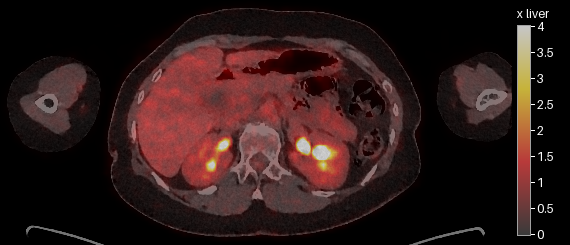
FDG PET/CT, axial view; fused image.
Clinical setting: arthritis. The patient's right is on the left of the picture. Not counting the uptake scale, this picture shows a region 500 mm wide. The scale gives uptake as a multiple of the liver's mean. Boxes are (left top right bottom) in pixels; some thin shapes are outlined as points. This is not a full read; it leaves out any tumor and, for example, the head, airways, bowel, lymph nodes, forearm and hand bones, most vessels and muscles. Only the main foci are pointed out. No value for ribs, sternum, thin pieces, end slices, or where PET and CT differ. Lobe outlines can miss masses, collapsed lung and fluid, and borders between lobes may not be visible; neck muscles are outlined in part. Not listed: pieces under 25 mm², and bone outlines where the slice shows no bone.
The slice passes through the abdomen.
Gallbladder: (189 73 209 105). The left kidney is at (292 132 349 186), mean uptake 1.8 times the liver's. Right kidney, (181 135 229 183), mean uptake 1.5 times the liver's. The liver is at (138 49 221 175) and (226 50 272 65), here 1.0 times the whole liver's mean. Pancreas, (227 75 289 102), mean uptake 0.8 times the liver's. Stomach (230 47 340 79): mean uptake 0.4 times the liver's. Aorta (259 104 277 120): mean uptake 1.2 times the liver's. Inferior vena cava, (226 104 246 123), mean uptake 0.9 times the liver's. The left deep back muscles are at (264 178 313 210), mean uptake 0.3 times the liver's. Right deep back muscles, (198 179 251 212), mean uptake 0.3 times the liver's. Left humerus (476 89 507 109): mean uptake 0.1 times the liver's. The right humerus is at (35 93 57 112), mean uptake 0.1 times the liver's. Vertebrae (parts of two levels), (232 129 284 181) and (253 192 258 197), mean uptake 0.5 times the liver's. Right ribs at (152 70 160 81) and (138 91 143 103) and (132 121 136 140) and (152 173 168 190) and (198 185 216 193). The left ribs are at (383 81 391 90) and (394 105 397 115) and (391 130 394 144) and (361 165 376 184) and (312 191 334 197).
On PET there is increased uptake at (296 137 337 170), in or next to the left kidney (peak over 4 x liver, where the scale ends). Increased uptake in or close to the right kidney lies at (206 158 216 171) and (215 138 229 153); brightest of these: peak over 4 x liver, where the scale ends.